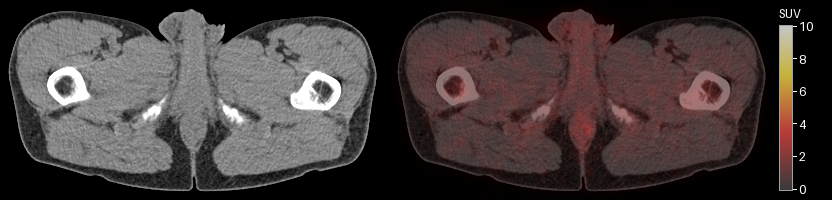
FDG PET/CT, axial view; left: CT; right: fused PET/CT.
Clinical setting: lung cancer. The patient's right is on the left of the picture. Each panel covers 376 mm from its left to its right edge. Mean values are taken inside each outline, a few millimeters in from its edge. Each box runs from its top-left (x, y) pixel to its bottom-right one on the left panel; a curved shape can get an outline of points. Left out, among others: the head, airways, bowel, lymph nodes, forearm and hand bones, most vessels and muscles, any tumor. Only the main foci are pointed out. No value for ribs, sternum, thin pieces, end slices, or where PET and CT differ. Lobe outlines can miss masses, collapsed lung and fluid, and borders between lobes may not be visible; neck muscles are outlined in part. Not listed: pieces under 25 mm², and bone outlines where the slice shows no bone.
Pelvic level.
[{"structure": "left gluteus maximus", "location": "(217, 120) to (340, 173)", "uptake": "SUVmean 0.6"}, {"structure": "right gluteus maximus", "location": "(47, 117) to (168, 169)", "uptake": "SUVmean 0.6"}, {"structure": "left inferior pubic (ischiopubic) ramus and ischium", "location": "(220, 100) to (242, 122)"}, {"structure": "right ischium", "location": "(143, 98) to (163, 119)"}, {"structure": "left femur", "location": "(291, 71) to (340, 110)", "uptake": "SUVmean 1.2"}, {"structure": "right femur", "location": "(47, 66) to (90, 104)", "uptake": "SUVmean 1.1"}]